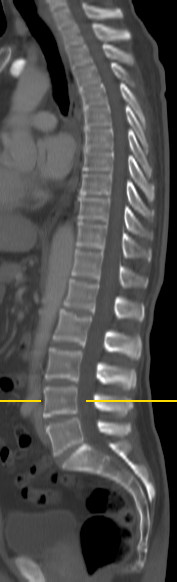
Sagittal CT along the spine; the yellow line, broken over the vertebra, marks the level of the next picture.
The line crosses the L4 vertebral body.
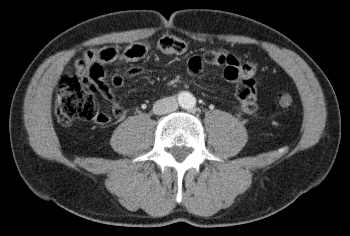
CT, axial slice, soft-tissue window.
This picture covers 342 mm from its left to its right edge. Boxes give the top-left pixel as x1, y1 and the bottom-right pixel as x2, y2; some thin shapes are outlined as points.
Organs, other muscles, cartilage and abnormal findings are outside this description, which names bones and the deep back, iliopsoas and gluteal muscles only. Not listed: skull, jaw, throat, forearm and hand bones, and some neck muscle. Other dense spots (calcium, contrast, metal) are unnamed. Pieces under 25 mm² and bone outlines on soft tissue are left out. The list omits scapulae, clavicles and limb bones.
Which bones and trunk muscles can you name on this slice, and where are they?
Anatomy:
- L4 vertebra: outline 172,113 188,113 200,122 204,149 217,159 202,158 197,168 192,165 184,170 180,202 176,200 178,170 174,166 161,165 152,158 135,160 152,151 159,122
- Left hip bone: x1=272 y1=149 x2=285 y2=155
- Left deep back muscles: x1=185 y1=164 x2=249 y2=214
- Right deep back muscles: x1=109 y1=166 x2=174 y2=212
- Left psoas: x1=205 y1=112 x2=244 y2=154
- Right psoas: x1=113 y1=115 x2=154 y2=152